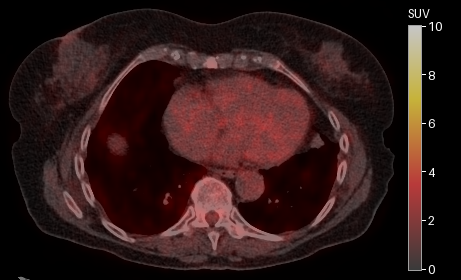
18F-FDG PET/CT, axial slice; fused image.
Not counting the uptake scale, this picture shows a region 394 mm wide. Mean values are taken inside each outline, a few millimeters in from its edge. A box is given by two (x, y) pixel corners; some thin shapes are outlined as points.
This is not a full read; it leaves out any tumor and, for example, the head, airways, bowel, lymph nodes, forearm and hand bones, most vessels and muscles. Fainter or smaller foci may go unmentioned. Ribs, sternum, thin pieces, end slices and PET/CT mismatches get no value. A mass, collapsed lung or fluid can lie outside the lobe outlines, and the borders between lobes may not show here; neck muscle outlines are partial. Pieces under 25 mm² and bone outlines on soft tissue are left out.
The slice passes through the chest.
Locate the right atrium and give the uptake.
At (164, 90)-(217, 157); SUVmean 1.7.
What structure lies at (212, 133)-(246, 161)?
Left atrium, SUVmean 1.7.
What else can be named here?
Right ribs: (99, 62)-(135, 111) and (81, 129)-(89, 149) and (75, 156)-(83, 178) and (82, 185)-(94, 206) and outline (190, 207) (193, 208) (194, 215) (187, 224) (177, 233) (161, 236) (175, 225) and (104, 221)-(134, 241)
Aorta: (236, 172)-(264, 201); SUVmean 1.7
Left deep back muscles: (219, 235)-(266, 255); SUVmean 1.0
Left lower lobe: (239, 155)-(337, 232); SUVmean 0.8
Right deep back muscles: (161, 232)-(209, 255); SUVmean 1.0
Sternum: (201, 57)-(218, 67)
Vertebrae (parts of two levels): (192, 178)-(241, 237) and (185, 227)-(189, 234) and (207, 232)-(218, 248)
Right ventricle: (196, 73)-(274, 118); SUVmean 1.8
Right middle lobe: (93, 61)-(175, 135); SUVmean 0.8
Left upper lobe: (296, 135)-(338, 157)
Inferior vena cava: (178, 149)-(204, 160)
Left ventricle: (227, 96)-(300, 154); SUVmean 2.0
Myocardium: outline (272, 89) (294, 90) (305, 99) (309, 110) (308, 128) (288, 157) (277, 163) (256, 163) (247, 155) (269, 155) (283, 149) (292, 140) (301, 120) (298, 102) (286, 95) (276, 95) (262, 101) (246, 117) (230, 120) (226, 128) (224, 118) (247, 99); SUVmean 2.0
Left ribs: (276, 62)-(309, 92) and (329, 112)-(338, 129) and (341, 135)-(348, 152) and (336, 161)-(345, 184) and (310, 199)-(332, 226) and outline (233, 208) (251, 226) (282, 239) (271, 240) (245, 234) (231, 217)
Right lower lobe: (85, 122)-(204, 234); SUVmean 0.8
Right scapula: (64, 192)-(81, 216)